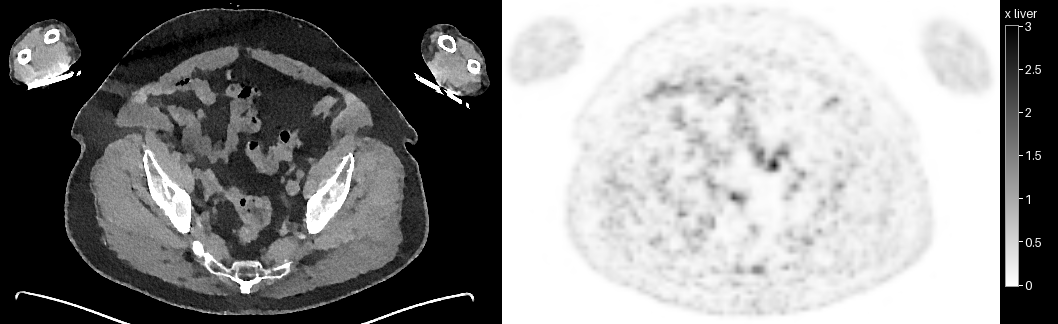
[18F]FDG PET/CT, axial view; CT on the left, PET in inverted gray scale on the right.
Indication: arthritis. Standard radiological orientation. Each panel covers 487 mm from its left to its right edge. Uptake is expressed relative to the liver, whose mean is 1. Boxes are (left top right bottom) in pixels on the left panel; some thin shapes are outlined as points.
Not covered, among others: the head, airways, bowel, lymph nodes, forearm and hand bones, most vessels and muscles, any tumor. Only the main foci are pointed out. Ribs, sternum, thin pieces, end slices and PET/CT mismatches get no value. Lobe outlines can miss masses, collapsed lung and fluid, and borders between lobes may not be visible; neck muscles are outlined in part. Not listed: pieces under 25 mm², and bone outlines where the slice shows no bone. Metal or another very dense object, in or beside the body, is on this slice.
Pelvic level.
Structures:
- Left external iliac artery: (296 170 304 178)
- Right external iliac artery: (194 168 201 177)
- Left external iliac vein: (287 179 298 195)
- Right iliac vein: (201 170 213 189)
- Left gluteus maximus: outline 388,228 395,228 398,241 394,254 387,260 304,291 288,292 285,289 285,281 294,273 331,253 374,239; about 0.3 x liver
- Right gluteus maximus: outline 104,222 197,265 207,276 209,286 193,289 157,277 125,260 105,240; about 0.3 x liver
- Left gluteus medius: (322 151 398 246); about 0.3 x liver
- Right gluteus medius: (96 153 175 243); about 0.4 x liver
- Left gluteus minimus: outline 364,155 374,156 374,161 363,195 346,215 333,220 355,183 356,162; about 0.2 x liver
- Right gluteus minimus: outline 130,148 136,151 147,190 163,210 166,220 154,214 136,194 125,160 125,153; about 0.3 x liver
- Left iliopsoas muscle: (304 136 352 194); about 0.3 x liver
- Right iliopsoas muscle: (144 135 192 189); about 0.2 x liver
- Left iliac bone: (308 154 353 234); about 0.5 x liver
- Right iliac bone: (143 150 190 232) and (194 241 201 254); about 0.5 x liver
- Sacrum: outline 203,253 226,269 234,263 258,263 265,270 288,264 288,271 279,278 262,278 250,287 250,292 242,292 240,284 230,277 212,274 206,268; about 0.6 x liver
Further areas of uptake in the abdomen or pelvis: (269 161 274 168); up to 2.8 x liver.